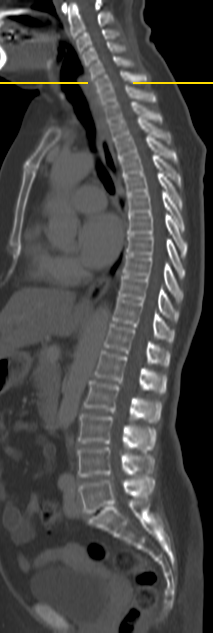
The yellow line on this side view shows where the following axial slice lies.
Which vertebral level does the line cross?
Level: C6.
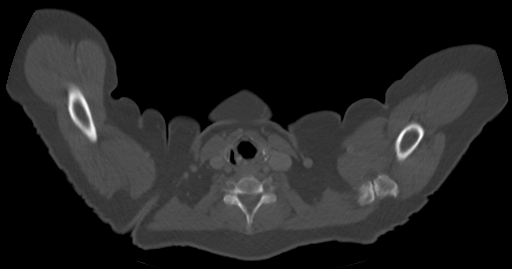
CT, axial slice, bone window.
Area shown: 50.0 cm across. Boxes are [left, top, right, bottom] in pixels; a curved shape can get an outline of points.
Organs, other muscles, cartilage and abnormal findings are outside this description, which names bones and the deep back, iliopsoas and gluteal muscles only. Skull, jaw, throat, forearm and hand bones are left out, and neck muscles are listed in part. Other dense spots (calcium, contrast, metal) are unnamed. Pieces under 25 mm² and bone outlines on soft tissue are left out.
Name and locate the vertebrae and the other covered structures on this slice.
Labeled structures:
C6 vertebra: outline 244,177 259,182 271,179 261,186 263,192 235,194 249,214 261,200 272,200 258,206 248,228 241,208 224,202 229,193 224,189 231,191 235,188 227,182 237,183
Part of C7: [261, 194, 275, 201]
Left clavicle: [357, 182, 375, 203]
Left humerus: [394, 122, 424, 163]
Right humerus: [65, 82, 97, 143]
Left scapula: [373, 174, 398, 197]
Left deep back muscles (part): [255, 204, 283, 228]
Right deep back muscles (part): [214, 206, 242, 227]